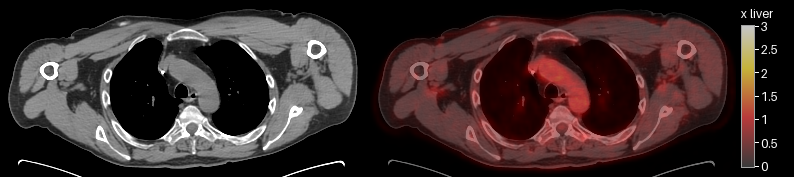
[18F]FDG PET/CT, axial view; CT on the left, PET fused with CT on the right.
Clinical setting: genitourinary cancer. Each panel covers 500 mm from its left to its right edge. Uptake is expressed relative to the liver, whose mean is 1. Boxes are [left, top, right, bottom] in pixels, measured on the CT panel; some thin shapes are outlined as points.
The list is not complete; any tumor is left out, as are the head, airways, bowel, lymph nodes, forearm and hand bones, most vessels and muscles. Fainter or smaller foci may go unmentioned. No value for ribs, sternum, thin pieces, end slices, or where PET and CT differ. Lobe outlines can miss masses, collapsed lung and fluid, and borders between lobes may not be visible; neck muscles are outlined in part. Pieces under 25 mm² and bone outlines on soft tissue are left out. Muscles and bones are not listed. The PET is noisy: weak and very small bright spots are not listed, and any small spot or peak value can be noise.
The slice passes through the chest.
Structures:
- Left lower lobe: [212, 118, 252, 135]
- Left upper lobe: [198, 42, 267, 127]; mean uptake 0.2 times the liver's
- Right upper lobe: [110, 39, 181, 139]; mean uptake 0.3 times the liver's
- Aorta: [171, 60, 219, 112]; mean uptake 1.0 times the liver's